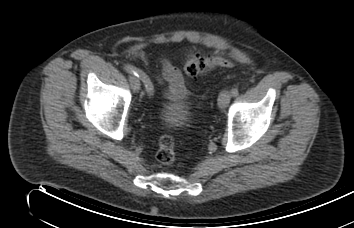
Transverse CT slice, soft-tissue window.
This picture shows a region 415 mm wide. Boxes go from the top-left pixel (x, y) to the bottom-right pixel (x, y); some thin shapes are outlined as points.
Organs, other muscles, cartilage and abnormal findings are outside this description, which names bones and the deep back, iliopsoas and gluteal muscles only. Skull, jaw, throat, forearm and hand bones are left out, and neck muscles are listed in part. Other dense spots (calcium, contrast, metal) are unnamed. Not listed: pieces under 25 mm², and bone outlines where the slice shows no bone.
The slice passes through the pelvis.
Left iliac bone and acetabulum at (226, 89) to (275, 151). Right iliac bone and acetabulum at (85, 73) to (130, 139). The sacrum is at (134, 173) to (201, 195). Left gluteus maximus at (204, 158) to (300, 199). Right gluteus maximus: outline (51, 135) (63, 142) (86, 148) (120, 167) (131, 178) (132, 187) (121, 188) (106, 179) (59, 161) (48, 150). The left gluteus medius is at (248, 99) to (315, 162). Right gluteus medius: (41, 80) to (81, 140) and (86, 139) to (99, 147). The left gluteus minimus is at outline (286, 93) (293, 96) (293, 101) (285, 127) (267, 143) (255, 148) (277, 118). Right gluteus minimus at outline (67, 77) (72, 79) (74, 95) (93, 129) (81, 124) (66, 105) (64, 84). Left iliopsoas muscle: (241, 74) to (284, 101). Right iliopsoas muscle: (80, 55) to (125, 87).